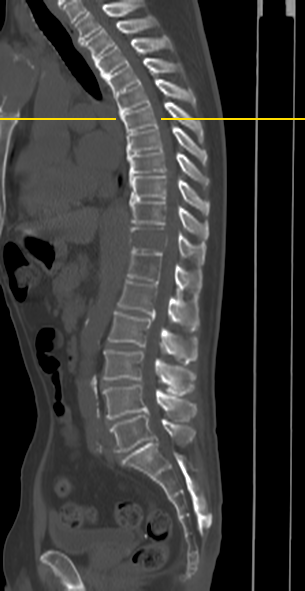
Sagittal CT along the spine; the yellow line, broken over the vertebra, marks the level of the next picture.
The slice is at T6.
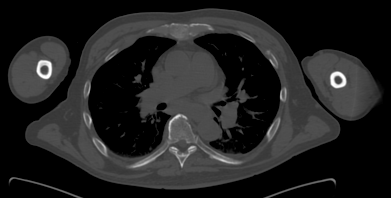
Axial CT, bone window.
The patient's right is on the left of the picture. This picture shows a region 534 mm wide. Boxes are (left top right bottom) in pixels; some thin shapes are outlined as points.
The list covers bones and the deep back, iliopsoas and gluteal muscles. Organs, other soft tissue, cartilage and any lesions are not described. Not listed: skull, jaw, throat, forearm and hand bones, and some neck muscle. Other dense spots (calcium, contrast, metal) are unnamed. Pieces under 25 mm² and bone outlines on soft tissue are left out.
[{"structure": "T6", "location": "(168 114 194 143) and (169 148 196 167)"}, {"structure": "part of T7", "location": "(188 146 196 149) and (169 147 177 149)"}, {"structure": "left rib 3", "location": "(237 31 254 42)"}, {"structure": "left rib 4", "location": "(267 51 277 67)"}, {"structure": "left rib 5", "location": "(280 88 285 101)"}, {"structure": "left rib 6", "location": "(267 117 279 141)"}, {"structure": "left rib 7", "location": "outline 196,138 217,153 227,158 242,161 238,164 232,164 231,162 212,158 195,143"}, {"structure": "right rib 3", "location": "(106 49 117 60)"}, {"structure": "right rib 4", "location": "(84 81 89 97)"}, {"structure": "right rib 5", "location": "(84 112 90 127)"}, {"structure": "right rib 6", "location": "(92 137 107 156)"}, {"structure": "right rib 7", "location": "outline 166,140 169,142 169,145 153,160 137,167 129,167 157,151 163,146"}, {"structure": "sternum", "location": "(168 23 190 39)"}, {"structure": "left humerus", "location": "(329 71 346 88)"}, {"structure": "right humerus", "location": "(36 59 52 79)"}, {"structure": "left paraspinal muscles", "location": "(186 154 212 169)"}, {"structure": "right paraspinal muscles", "location": "(156 156 178 170)"}]